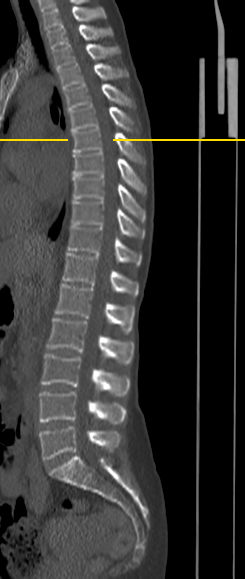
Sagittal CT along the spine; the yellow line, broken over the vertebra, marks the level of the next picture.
The line runs through the body of T7.
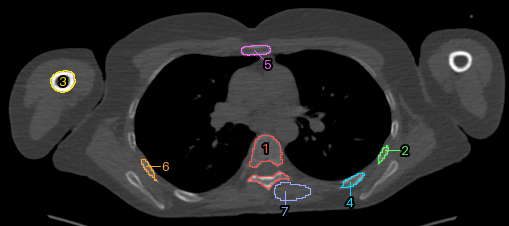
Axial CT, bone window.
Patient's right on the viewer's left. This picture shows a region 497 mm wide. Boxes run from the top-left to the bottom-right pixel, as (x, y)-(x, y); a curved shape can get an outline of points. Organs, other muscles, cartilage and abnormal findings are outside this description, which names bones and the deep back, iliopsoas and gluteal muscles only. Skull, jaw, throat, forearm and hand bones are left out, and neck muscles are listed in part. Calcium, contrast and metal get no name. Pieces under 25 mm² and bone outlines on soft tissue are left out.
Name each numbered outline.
1: T7 vertebra
2: left 6th rib
3: right humerus
4: left 7th rib
5: sternum
6: right 6th rib
7: left deep back muscles
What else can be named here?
Left 3rd rib: (357, 59)-(374, 75)
Left 4th rib: (385, 90)-(394, 107)
Left 5th rib: (391, 121)-(397, 138)
Right 3rd rib: (149, 58)-(173, 81)
Right 4th rib: (129, 99)-(137, 117)
Right 5th rib: (128, 131)-(134, 147)
Right 7th rib: (174, 190)-(202, 201)
Left humerus: (448, 50)-(472, 72)
Left scapula: (360, 160)-(397, 198)
Right scapula: (126, 171)-(163, 208)
Right deep back muscles: (226, 184)-(265, 201)